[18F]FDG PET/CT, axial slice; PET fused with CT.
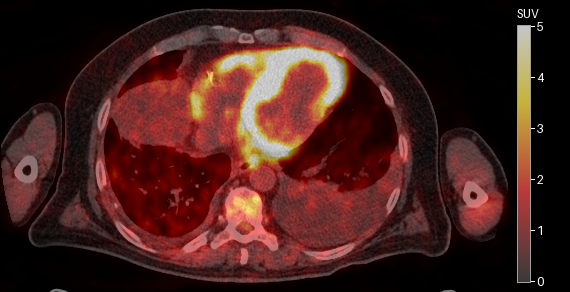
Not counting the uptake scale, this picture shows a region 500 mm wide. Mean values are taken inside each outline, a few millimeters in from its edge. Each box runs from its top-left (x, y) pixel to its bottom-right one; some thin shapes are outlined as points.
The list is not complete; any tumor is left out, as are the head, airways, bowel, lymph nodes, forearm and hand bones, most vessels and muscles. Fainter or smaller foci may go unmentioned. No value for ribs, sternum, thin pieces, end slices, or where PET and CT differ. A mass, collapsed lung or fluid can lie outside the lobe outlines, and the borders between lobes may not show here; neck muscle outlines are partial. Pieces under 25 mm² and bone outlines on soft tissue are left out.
The slice passes through the chest.
On this slice:
Left lower lobe: (280, 91) to (396, 191)
Right lower lobe: (104, 122) to (230, 236)
Right middle lobe: outline (171, 51) (182, 53) (174, 70) (176, 77) (144, 81) (118, 96) (132, 74) (155, 57)
Left upper lobe: (340, 59) to (380, 95)
Myocardium: outline (304, 51) (319, 51) (333, 59) (339, 70) (339, 87) (319, 124) (302, 143) (291, 149) (269, 149) (258, 143) (244, 126) (244, 104) (281, 65); above SUV 5, the top of the scale
Right atrium: (191, 81) to (237, 140); SUVmean 1.9
Left ventricle: (252, 61) to (330, 141); SUVmean 1.6
Right ventricle: (214, 50) to (303, 109); SUVmean 3.4
Aorta: (249, 165) to (276, 190); SUVmean 1.4
Inferior vena cava: (195, 128) to (228, 150); SUVmean 1.4
Left deep back muscles: (249, 244) to (296, 267); SUVmean 1.0
Right deep back muscles: (191, 244) to (239, 264); SUVmean 1.1
Left humerus: (463, 181) to (487, 207); SUVmean 0.9
Right humerus: (15, 155) to (37, 182); SUVmean 0.4
Sternum: (235, 30) to (253, 42)
Vertebrae (parts of two levels): (211, 187) to (277, 249) and (241, 248) to (247, 263); SUVmean 2.3
Right ribs: (98, 101) to (110, 132) and (97, 161) to (105, 190) and (117, 222) to (156, 252) and (184, 233) to (207, 250)
Left ribs: (380, 87) to (393, 106) and (398, 136) to (407, 160) and (386, 188) to (399, 213) and (303, 244) to (353, 258)